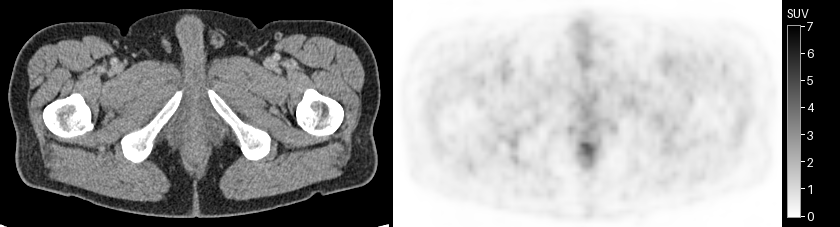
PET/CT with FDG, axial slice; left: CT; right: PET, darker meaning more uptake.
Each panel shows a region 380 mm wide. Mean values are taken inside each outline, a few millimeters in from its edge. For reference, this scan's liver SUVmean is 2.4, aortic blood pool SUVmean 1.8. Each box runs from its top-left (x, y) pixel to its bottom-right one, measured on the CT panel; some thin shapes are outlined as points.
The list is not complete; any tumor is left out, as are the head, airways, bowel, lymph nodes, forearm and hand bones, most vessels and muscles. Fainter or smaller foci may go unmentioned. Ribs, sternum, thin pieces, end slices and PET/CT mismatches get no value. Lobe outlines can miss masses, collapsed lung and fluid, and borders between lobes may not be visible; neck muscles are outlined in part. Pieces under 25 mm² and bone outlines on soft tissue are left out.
The slice passes through the pelvis.
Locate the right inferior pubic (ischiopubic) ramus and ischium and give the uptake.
Outline (176, 92) (181, 93) (177, 108) (155, 133) (148, 155) (138, 162) (127, 159) (122, 151) (122, 138) (148, 126); SUVmean 0.6.
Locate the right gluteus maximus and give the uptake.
At (44, 146) to (166, 199); SUVmean 0.7.
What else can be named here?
Left femur: (296, 89) to (343, 136); SUVmean 0.5
Left gluteus maximus: (222, 144) to (345, 197); SUVmean 0.7
Left iliopsoas: (287, 69) to (309, 94); SUVmean 1.1
Right iliopsoas: (76, 73) to (100, 99); SUVmean 1.1
Right femur: (43, 94) to (92, 137); SUVmean 0.5
Left inferior pubic (ischiopubic) ramus and ischium: outline (209, 90) (242, 123) (269, 136) (268, 152) (260, 159) (249, 159) (242, 152) (241, 141) (216, 111) (207, 94); SUVmean 0.8